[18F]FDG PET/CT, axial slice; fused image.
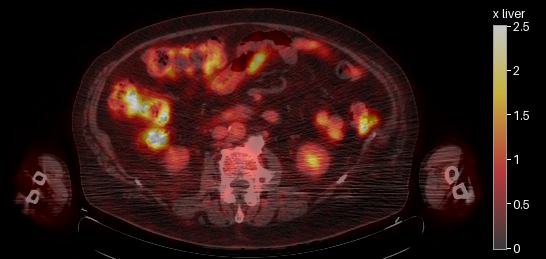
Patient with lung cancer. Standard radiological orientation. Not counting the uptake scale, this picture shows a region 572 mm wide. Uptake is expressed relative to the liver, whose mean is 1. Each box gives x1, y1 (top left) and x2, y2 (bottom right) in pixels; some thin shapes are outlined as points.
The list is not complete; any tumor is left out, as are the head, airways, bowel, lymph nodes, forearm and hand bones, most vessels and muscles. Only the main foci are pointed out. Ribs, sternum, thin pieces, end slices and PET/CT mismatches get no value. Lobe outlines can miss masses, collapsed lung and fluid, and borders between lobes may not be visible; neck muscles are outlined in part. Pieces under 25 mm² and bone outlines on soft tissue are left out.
Abdominal level.
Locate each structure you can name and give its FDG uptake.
Left kidney x1=296 y1=143 x2=330 y2=175: mean uptake 1.2 times the liver's. Right kidney x1=164 y1=146 x2=189 y2=173: mean uptake 0.9 times the liver's. Aorta, x1=228 y1=122 x2=245 y2=139, mean uptake 0.9 times the liver's. The inferior vena cava is at x1=212 y1=126 x2=227 y2=138. Left deep back muscles x1=246 y1=194 x2=302 y2=225: mean uptake 0.3 times the liver's. Right deep back muscles, x1=176 y1=197 x2=232 y2=224, mean uptake 0.3 times the liver's. Left psoas at x1=264 y1=151 x2=280 y2=183. Right psoas x1=201 y1=156 x2=214 y2=189: mean uptake 0.4 times the liver's. Vertebrae (parts of two levels), x1=216 y1=146 x2=265 y2=204 and x1=244 y1=193 x2=251 y2=202 and x1=227 y1=194 x2=234 y2=202 and x1=235 y1=209 x2=243 y2=222, mean uptake 0.8 times the liver's. Left rib at x1=337 y1=175 x2=346 y2=183.
There is increased uptake outside the named organs at x1=125 y1=90 x2=147 y2=112 and x1=158 y1=110 x2=166 y2=121 (highest among them: peak above 2.5 times the liver's mean, the top of the scale). Uptake is also increased at x1=146 y1=130 x2=165 y2=145 (peak above 2.5 times the liver's mean, the top of the scale).